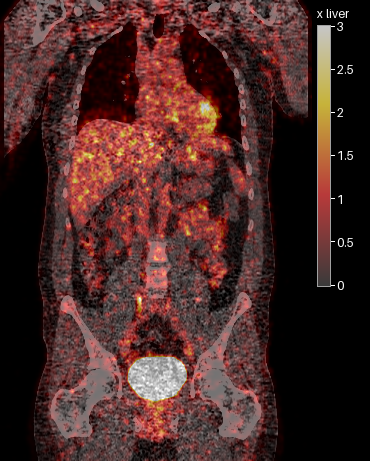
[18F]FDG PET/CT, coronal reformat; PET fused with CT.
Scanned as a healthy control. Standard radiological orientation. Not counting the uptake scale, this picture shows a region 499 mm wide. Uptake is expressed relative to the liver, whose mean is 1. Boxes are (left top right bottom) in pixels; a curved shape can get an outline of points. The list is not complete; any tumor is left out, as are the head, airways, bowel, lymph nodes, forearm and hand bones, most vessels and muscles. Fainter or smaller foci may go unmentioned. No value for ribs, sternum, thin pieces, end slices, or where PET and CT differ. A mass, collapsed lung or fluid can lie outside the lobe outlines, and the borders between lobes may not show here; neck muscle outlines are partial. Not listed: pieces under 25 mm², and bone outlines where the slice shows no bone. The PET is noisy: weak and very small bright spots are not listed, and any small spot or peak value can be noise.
The plane lies in the middle of the trunk.
| Structure | Location | Uptake |
|---|---|---|
| bladder | (136 381 175 396) | peak above the display maximum of 3 x liver |
| liver | (67 121 160 230) and (213 142 229 153) | here 1.1 times the whole liver's mean |
| lower lobe of the left lung | (219 133 240 144) | - |
| lower lobe of the right lung | (77 110 134 131) | about 0.6 x liver |
| middle lobe of the right lung | (79 86 137 115) | about 0.3 x liver |
| upper lobe of the left lung | (180 28 239 135) | about 0.3 x liver |
| upper lobe of the right lung | (82 25 137 91) | about 0.2 x liver |
| pancreas | (180 180 211 202) | about 0.4 x liver |
| spleen | (227 161 246 197) and (198 142 219 157) | about 0.6 x liver |
| stomach with its contents | (166 149 214 178) | about 0.8 x liver |
| heart muscle | outline 185,91 199,92 210,101 215,111 215,119 217,120 215,121 215,126 211,132 203,137 185,139 178,137 174,132 173,121 181,132 188,135 196,135 203,132 210,123 210,114 204,102 195,96 182,96 | about 1.2 x liver |
| left atrium | (168 95 179 119) | - |
| right atrium | (136 91 165 126) | about 0.9 x liver |
| left ventricle | (174 97 209 134) | about 1.2 x liver |
| aorta | (157 177 169 232) and (151 45 177 71) and (156 86 170 104) | about 0.8 x liver |
| left iliac artery | outline 168,300 170,301 176,320 182,329 182,334 189,341 183,341 183,338 172,324 171,318 169,317 | - |
| right iliac artery | outline 148,309 153,312 151,317 145,318 136,324 130,332 128,339 124,341 124,332 127,331 129,325 135,322 136,319 | - |
| left iliac vein | (148 300 168 318) | about 0.7 x liver |
| left external iliac vein | (183 342 192 358) | about 1.4 x liver |
| right iliac vein | (138 294 147 309) | - |
| right external iliac vein | (120 341 128 356) | about 0.7 x liver |
| IVC | (133 171 151 239) and (136 123 156 141) | about 0.9 x liver |
| pulmonary artery | (157 60 180 79) | about 1.0 x liver |
| left gluteus maximus | (236 454 245 460) | - |
| left gluteus medius | (238 309 258 384) | about 0.3 x liver |
| right gluteus medius | (51 315 72 390) | about 0.3 x liver |
| left gluteus minimus | (226 325 245 385) | about 0.2 x liver |
| right gluteus minimus | (63 318 85 385) | about 0.3 x liver |
| left iliopsoas muscle | (169 231 235 352) | about 0.2 x liver |
| right iliopsoas muscle | (76 237 140 352) | about 0.2 x liver |
| left iliac bone and acetabulum | outline 242,291 248,296 250,305 235,319 234,324 229,329 221,359 225,369 223,370 224,374 220,374 217,371 208,371 202,375 199,381 196,382 194,397 191,397 190,385 197,359 216,340 232,317 237,297 | about 0.4 x liver |
| left ischiopubic ramus | (169 417 178 432) | - |
| right iliac bone and acetabulum | outline 63,296 71,297 79,317 93,337 105,350 114,356 121,382 121,396 119,399 117,397 117,389 113,385 111,378 99,372 93,374 87,368 90,363 90,357 82,329 70,314 61,309 | about 0.5 x liver |
| right ischiopubic ramus | (133 419 140 431) | - |
| left clavicle | (208 3 218 11) | - |
| right clavicle | (91 0 103 11) | about 0.2 x liver |
| left femur | (198 370 260 440) | about 0.2 x liver |
| right femur | (51 370 115 438) | about 0.2 x liver |
| left humerus | (246 0 277 25) | about 0.2 x liver |
| right humerus | (33 0 65 44) | about 0.2 x liver |
| left scapula | (232 1 240 11) | - |
| right scapula | (74 6 81 15) | - |
| vertebrae (parts of three levels) | (146 241 167 261) and (145 268 168 287) and (149 294 163 298) | about 0.8 x liver |
| right ribs | (110 26 121 34) and (90 47 95 53) and (82 66 84 74) and (77 83 81 93) and (73 101 78 109) and (72 116 76 123) and (69 136 74 148) and (63 164 68 173) and (63 189 65 197) and (65 218 69 224) | - |
| left ribs | (199 31 209 39) and (222 51 226 58) and (233 69 238 77) and (238 85 243 93) and (240 100 243 109) and (241 114 245 125) and (242 136 248 148) and (247 161 250 173) and (249 189 252 198) and (249 220 252 230) | - |
Increased uptake in or close to the bladder lies at (127 356 185 401); peak above the display maximum of 3 x liver. The bladder's uptake reaches beyond its CT outline.